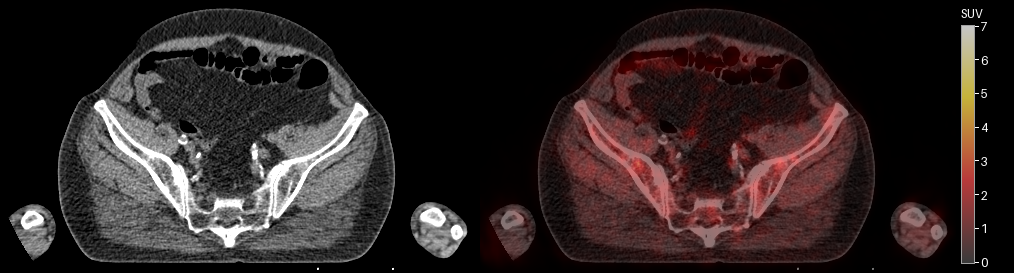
18F-FDG PET/CT, axial view; CT on the left, PET fused with CT on the right.
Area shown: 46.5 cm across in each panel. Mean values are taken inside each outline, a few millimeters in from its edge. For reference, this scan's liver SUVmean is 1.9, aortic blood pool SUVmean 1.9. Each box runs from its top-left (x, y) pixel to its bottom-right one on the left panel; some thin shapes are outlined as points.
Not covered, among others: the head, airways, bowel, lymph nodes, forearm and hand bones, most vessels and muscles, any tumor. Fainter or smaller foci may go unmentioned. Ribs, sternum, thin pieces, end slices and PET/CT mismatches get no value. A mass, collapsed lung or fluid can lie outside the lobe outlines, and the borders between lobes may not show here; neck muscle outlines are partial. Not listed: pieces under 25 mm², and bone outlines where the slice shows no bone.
Pelvis.
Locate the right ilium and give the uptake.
Outline (101, 99) (133, 139) (168, 156) (179, 169) (183, 182) (182, 212) (178, 212) (161, 191) (146, 167) (113, 140) (103, 116) (95, 109) (95, 104); SUVmean about 1.6.
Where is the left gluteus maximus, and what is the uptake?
At (269, 198) to (357, 248); SUVmean about 0.6.
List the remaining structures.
Right iliopsoas: (113, 107) to (176, 152); SUVmean about 1.0
Right gluteus medius: outline (83, 130) (88, 130) (101, 152) (156, 190) (156, 197) (149, 200) (133, 197) (93, 177) (81, 152); SUVmean about 1.1
Right iliac artery: (178, 135) to (186, 145)
Left iliopsoas: (275, 108) to (343, 157); SUVmean about 0.9
Sacrum: outline (272, 169) (276, 169) (276, 177) (266, 228) (238, 232) (233, 246) (224, 245) (223, 238) (209, 228) (197, 232) (189, 228) (181, 170) (188, 181) (186, 189) (191, 192) (198, 209) (211, 212) (217, 198) (240, 199) (240, 208) (251, 212) (257, 208) (257, 190); SUVmean about 1.1
Left gluteus minimus: outline (360, 129) (363, 129) (363, 137) (356, 148) (326, 168) (314, 172) (318, 162) (342, 149)
Right gluteus maximus: (90, 186) to (193, 249); SUVmean about 0.6
Right iliac vein: (184, 142) to (194, 152)
Left iliac artery: (267, 133) to (276, 141)
Right gluteus minimus: outline (93, 116) (99, 116) (109, 138) (139, 162) (145, 175) (133, 171) (101, 145) (90, 126); SUVmean about 0.8
Left ilium: outline (357, 102) (366, 110) (366, 115) (350, 140) (309, 169) (293, 200) (279, 217) (274, 217) (274, 182) (278, 166) (287, 159) (308, 155) (334, 138) (346, 126); SUVmean about 1.5
Right deep back muscles: (206, 235) to (217, 240)
Left gluteus medius: outline (366, 135) (373, 138) (373, 154) (360, 177) (328, 202) (301, 205) (301, 196) (318, 176) (350, 156); SUVmean about 1.0
Left deep back muscles: (243, 233) to (254, 242)
Left iliac vein: (258, 147) to (269, 158)